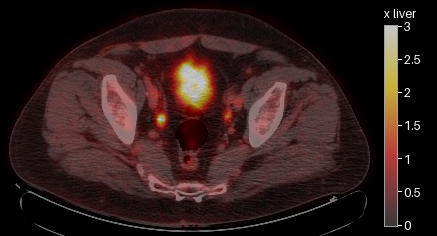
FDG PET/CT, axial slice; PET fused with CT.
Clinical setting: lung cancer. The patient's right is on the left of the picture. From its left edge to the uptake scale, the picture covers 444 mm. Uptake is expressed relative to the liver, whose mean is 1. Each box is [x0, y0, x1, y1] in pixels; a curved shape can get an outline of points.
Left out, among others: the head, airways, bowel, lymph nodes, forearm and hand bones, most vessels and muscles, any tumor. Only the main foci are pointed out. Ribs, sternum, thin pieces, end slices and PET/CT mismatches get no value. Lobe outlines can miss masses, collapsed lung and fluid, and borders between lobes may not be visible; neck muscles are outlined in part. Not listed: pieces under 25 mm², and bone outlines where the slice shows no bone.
The slice passes through the pelvis.
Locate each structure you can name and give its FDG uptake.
[{"structure": "urinary bladder", "location": "[180, 71, 202, 89]", "uptake": "peak over 3 x liver, where the scale ends"}, {"structure": "left external iliac artery", "location": "[228, 95, 234, 101]"}, {"structure": "right external iliac artery", "location": "[144, 78, 150, 95]"}, {"structure": "left external iliac vein", "location": "[232, 97, 241, 109]"}, {"structure": "right external iliac vein", "location": "[149, 88, 157, 107]"}, {"structure": "left gluteus maximus", "location": "[227, 146, 330, 199]", "uptake": "mean uptake 0.2 times the liver's"}, {"structure": "right gluteus maximus", "location": "[48, 133, 147, 195]", "uptake": "mean uptake 0.3 times the liver's"}, {"structure": "left gluteus medius", "location": "[271, 94, 335, 151]", "uptake": "mean uptake 0.2 times the liver's"}, {"structure": "right gluteus medius", "location": "[47, 81, 89, 139]", "uptake": "mean uptake 0.3 times the liver's"}, {"structure": "left gluteus minimus", "location": "outline 299,88 306,91 306,99 289,127 273,139 289,109 294,91", "uptake": "mean uptake 0.3 times the liver's"}, {"structure": "right gluteus minimus", "location": "[77, 76, 112, 133]", "uptake": "mean uptake 0.3 times the liver's"}, {"structure": "left iliopsoas", "location": "[240, 67, 299, 106]", "uptake": "mean uptake 0.2 times the liver's"}, {"structure": "right iliopsoas", "location": "[91, 60, 144, 104]", "uptake": "mean uptake 0.3 times the liver's"}, {"structure": "left ilium", "location": "[249, 82, 285, 146]", "uptake": "mean uptake 0.4 times the liver's"}, {"structure": "right ilium", "location": "[101, 75, 135, 143]", "uptake": "mean uptake 0.5 times the liver's"}, {"structure": "sacrum", "location": "[148, 175, 226, 201]", "uptake": "mean uptake 0.4 times the liver's"}]
On PET there is increased uptake at [179, 63, 208, 105], in or next to the urinary bladder (peak over 3 x liver, where the scale ends).
There is increased uptake outside the named organs at [158, 115, 164, 122] (peak over 3 x liver, where the scale ends).